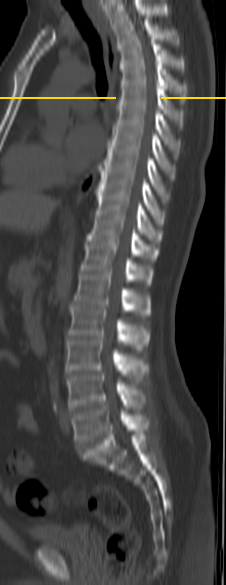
The yellow line on this side view shows where the following axial slice lies.
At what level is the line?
Level: T5.
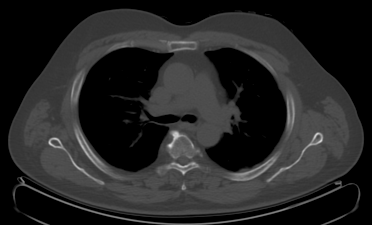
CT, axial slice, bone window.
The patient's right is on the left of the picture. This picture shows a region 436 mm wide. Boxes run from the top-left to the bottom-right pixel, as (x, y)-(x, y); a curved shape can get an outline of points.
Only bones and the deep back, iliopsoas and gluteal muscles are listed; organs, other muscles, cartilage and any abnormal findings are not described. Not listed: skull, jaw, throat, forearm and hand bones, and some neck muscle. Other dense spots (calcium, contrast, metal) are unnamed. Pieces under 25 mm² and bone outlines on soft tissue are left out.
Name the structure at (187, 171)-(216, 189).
Left deep back muscles.
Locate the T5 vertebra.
At (170, 135)-(194, 158) and (158, 162)-(205, 174).
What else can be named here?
Right 3rd rib: (108, 40)-(130, 51)
Left 5th rib: outline (280, 149) (282, 152) (258, 175) (245, 180) (226, 177) (230, 173) (245, 173) (259, 167)
Right scapula: outline (53, 137) (60, 140) (79, 167) (102, 183) (78, 169) (64, 150) (50, 145) (48, 141)
Left 4th rib: (287, 93)-(294, 132)
Sternum: (168, 40)-(197, 51)
Part of T4: (181, 184)-(185, 189)
Right deep back muscles: (148, 171)-(179, 189)
Left scapula: outline (317, 132) (322, 134) (322, 140) (317, 144) (309, 146) (294, 164) (268, 181) (278, 170) (292, 164)
Right 5th rib: outline (77, 129) (91, 152) (111, 173) (120, 177) (114, 177) (104, 172) (89, 158) (76, 136) (75, 130)
Left 3rd rib: (237, 46)-(276, 75)
Right 4th rib: (71, 71)-(83, 105)